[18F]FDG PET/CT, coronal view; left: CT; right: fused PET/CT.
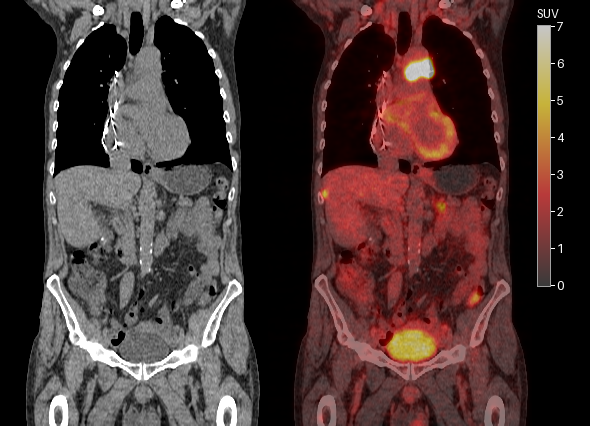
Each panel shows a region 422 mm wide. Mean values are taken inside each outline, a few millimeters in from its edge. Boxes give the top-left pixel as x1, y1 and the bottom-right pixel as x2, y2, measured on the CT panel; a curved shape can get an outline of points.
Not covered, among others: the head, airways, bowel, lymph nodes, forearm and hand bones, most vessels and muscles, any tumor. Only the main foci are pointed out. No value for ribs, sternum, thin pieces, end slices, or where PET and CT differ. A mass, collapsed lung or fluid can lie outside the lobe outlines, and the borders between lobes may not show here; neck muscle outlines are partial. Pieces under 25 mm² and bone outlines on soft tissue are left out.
The plane lies in the middle of the trunk.
Bladder, x1=120 y1=330 x2=167 y2=361, SUV up to 6.3 here. The liver is at x1=55 y1=165 x2=140 y2=247, mean SUV 2.0 outside the focus. Lower lobe of the left lung x1=156 y1=116 x2=230 y2=168: mean SUV 0.3, well below the liver. Lower lobe of the right lung, x1=62 y1=152 x2=108 y2=168 and x1=131 y1=160 x2=140 y2=172 and x1=54 y1=169 x2=59 y2=174, mean SUV 0.3, well below the liver. Middle lobe of the right lung, x1=55 y1=103 x2=106 y2=168, mean SUV 0.3, well below the liver. The upper lobe of the left lung is at x1=154 y1=17 x2=222 y2=138, mean SUV 0.4, well below the liver. The upper lobe of the right lung is at x1=58 y1=24 x2=125 y2=112, mean SUV 0.4, well below the liver. The pancreas is at x1=177 y1=197 x2=192 y2=205 and x1=123 y1=216 x2=125 y2=219, mean SUV 1.4, below the liver. Stomach with its contents, x1=152 y1=163 x2=210 y2=194, mean SUV 0.6, well below the liver. The left lobe of the thyroid is at x1=142 y1=0 x2=148 y2=25, mean SUV 1.4, below the liver. Right lobe of the thyroid: x1=123 y1=2 x2=129 y2=25. The heart muscle is at outline 166,114 177,114 183,118 189,131 190,144 183,155 175,159 154,159 148,151 148,145 159,154 172,154 177,152 184,144 184,133 180,124 174,119 166,117, mean SUV 3.2, above the liver. Left atrium, x1=126 y1=105 x2=163 y2=142, mean SUV 2.0, similar to the liver. Right atrium x1=104 y1=114 x2=141 y2=155: mean SUV 1.8, similar to the liver. Left ventricle, x1=149 y1=116 x2=183 y2=153, mean SUV 2.4, above the liver. Aorta x1=138 y1=186 x2=154 y2=269 and x1=138 y1=47 x2=158 y2=68: mean SUV 1.6, below the liver. Left external iliac artery at x1=180 y1=328 x2=183 y2=335. The right common iliac artery is at x1=140 y1=270 x2=145 y2=277. Right external iliac artery at x1=103 y1=327 x2=106 y2=335. Left external iliac or femoral vein at x1=177 y1=336 x2=183 y2=346. Right external iliac or femoral vein: x1=103 y1=336 x2=108 y2=346. The IVC is at x1=109 y1=150 x2=130 y2=177 and x1=128 y1=221 x2=132 y2=234, mean SUV 1.4, below the liver. The portal or splenic vein is at outline 88,197 100,197 100,198 101,199 104,199 104,200 105,201 106,201 106,202 107,203 110,203 110,204 111,205 117,205 117,207 114,207 114,206 113,205 107,205 106,204 100,204 100,203 99,202 95,202 95,201 94,200 88,200 and x1=171 y1=197 x2=175 y2=200. Pulmonary artery x1=126 y1=77 x2=159 y2=98: mean SUV 1.9, similar to the liver. Left gluteus medius x1=230 y1=302 x2=245 y2=352: mean SUV 0.6. Right gluteus medius x1=38 y1=308 x2=52 y2=354: mean SUV 0.7. Left gluteus minimus x1=219 y1=306 x2=233 y2=356: mean SUV 0.7. Right gluteus minimus x1=52 y1=298 x2=64 y2=354: mean SUV 0.8. Left iliopsoas muscle, outline 223,291 222,299 205,323 200,339 195,342 187,341 185,334 187,333 188,317 191,313 211,306 and x1=201 y1=362 x2=219 y2=399, mean SUV 0.9. The right iliopsoas muscle is at outline 64,293 73,298 90,319 97,321 100,332 98,341 91,341 86,337 and x1=66 y1=362 x2=83 y2=389, mean SUV 0.8. The left pelvic bone is at outline 191,343 196,347 196,356 192,361 180,363 175,367 165,367 154,372 147,380 144,380 143,364 158,362 167,357 172,351 183,349, mean SUV 1.2. The left iliac bone is at outline 231,280 238,281 240,292 229,300 221,313 215,330 214,341 203,346 201,343 204,330 211,315 225,296 227,285, mean SUV 1.1. Right iliac bone, acetabulum and pubis outline 52,274 58,276 59,288 86,341 100,343 104,349 113,351 126,362 140,364 139,380 118,365 109,365 104,361 93,359 86,348 70,341 69,330 62,308 46,284: mean SUV 1.1. Left clavicle: x1=171 y1=0 x2=182 y2=8. The right clavicle is at x1=93 y1=6 x2=102 y2=16, mean SUV 1.2. The left femur is at x1=216 y1=394 x2=236 y2=425, mean SUV 0.8. The right femur is at x1=49 y1=394 x2=67 y2=425, mean SUV 0.8. The right ribs are at x1=93 y1=23 x2=103 y2=29 and x1=76 y1=39 x2=83 y2=48 and x1=63 y1=60 x2=69 y2=68 and x1=57 y1=81 x2=61 y2=89 and x1=54 y1=101 x2=58 y2=110 and x1=53 y1=122 x2=57 y2=130 and x1=52 y1=139 x2=56 y2=147 and x1=49 y1=161 x2=53 y2=174 and x1=50 y1=191 x2=54 y2=202. Left ribs at x1=174 y1=19 x2=186 y2=25 and x1=194 y1=32 x2=202 y2=38 and x1=208 y1=49 x2=214 y2=57 and x1=215 y1=69 x2=220 y2=78 and x1=220 y1=88 x2=225 y2=98 and x1=223 y1=111 x2=228 y2=121 and x1=226 y1=133 x2=230 y2=142 and x1=231 y1=156 x2=235 y2=168 and x1=229 y1=188 x2=233 y2=200.
A focus of increased uptake lies in the chest, left of the midline, next to the upper lobe of the left lung and the aorta, at x1=135 y1=56 x2=166 y2=80; peak above the display maximum of SUV 7. A focus of increased uptake lies at the edge of the liver, at x1=54 y1=191 x2=58 y2=196; SUV up to 5.3 here.
There is also increased uptake at x1=205 y1=297 x2=208 y2=299 (SUV up to 4.2 here), outside the named organs. Uptake is also increased at x1=170 y1=205 x2=175 y2=209 (SUV up to 4.6 here).